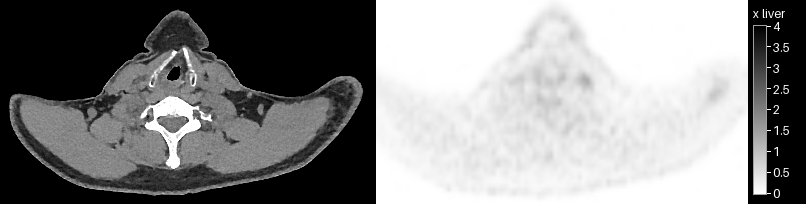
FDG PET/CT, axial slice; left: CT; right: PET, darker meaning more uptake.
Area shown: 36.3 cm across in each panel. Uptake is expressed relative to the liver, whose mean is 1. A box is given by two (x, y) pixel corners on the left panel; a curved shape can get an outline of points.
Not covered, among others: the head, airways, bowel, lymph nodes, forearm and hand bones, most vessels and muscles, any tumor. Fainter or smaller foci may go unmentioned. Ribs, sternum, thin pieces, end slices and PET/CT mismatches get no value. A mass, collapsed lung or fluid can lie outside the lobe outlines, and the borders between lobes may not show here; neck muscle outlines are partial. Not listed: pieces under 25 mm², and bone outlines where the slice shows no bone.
Level of the lower cervical spine.
[{"structure": "left deep back muscles (part)", "location": "(181, 135)-(209, 163)", "uptake": "mean uptake 0.3 times the liver's"}, {"structure": "right deep back muscles (part)", "location": "(133, 133)-(163, 161)", "uptake": "mean uptake 0.4 times the liver's"}, {"structure": "vertebrae (parts of two levels)", "location": "(154, 97)-(191, 116) and (197, 107)-(210, 117) and (189, 120)-(200, 125) and outline (149, 123) (162, 127) (171, 135) (181, 131) (188, 123) (199, 124) (199, 130) (186, 133) (178, 140) (176, 157) (172, 157) (165, 138) (157, 131) (146, 128)", "uptake": "mean uptake 0.7 times the liver's"}]